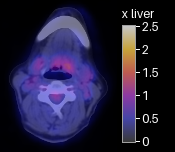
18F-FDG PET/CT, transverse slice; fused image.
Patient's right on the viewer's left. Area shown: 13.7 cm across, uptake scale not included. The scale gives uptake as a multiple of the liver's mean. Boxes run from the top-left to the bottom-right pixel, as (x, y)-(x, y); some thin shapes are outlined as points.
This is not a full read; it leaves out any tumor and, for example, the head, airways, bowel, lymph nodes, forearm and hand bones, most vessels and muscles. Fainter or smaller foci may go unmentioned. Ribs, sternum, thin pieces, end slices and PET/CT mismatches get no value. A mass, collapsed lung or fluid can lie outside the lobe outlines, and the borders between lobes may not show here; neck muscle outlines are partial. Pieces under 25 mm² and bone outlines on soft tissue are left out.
Level of the middle cervical spine.
[{"structure": "cervical vertebrae (parts of two levels)", "location": "(53, 81)-(59, 84) and (38, 83)-(74, 117)"}]